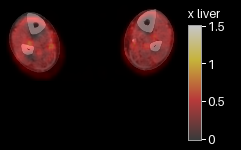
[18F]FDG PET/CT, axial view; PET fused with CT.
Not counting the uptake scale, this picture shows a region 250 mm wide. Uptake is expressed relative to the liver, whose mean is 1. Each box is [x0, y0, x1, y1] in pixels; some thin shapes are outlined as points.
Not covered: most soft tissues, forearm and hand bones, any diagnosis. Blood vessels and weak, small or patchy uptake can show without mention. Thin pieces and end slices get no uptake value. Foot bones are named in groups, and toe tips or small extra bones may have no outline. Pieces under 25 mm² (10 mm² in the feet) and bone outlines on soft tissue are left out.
Lower legs.
| Structure | Location | Uptake |
|---|---|---|
| left fibula | [150, 41, 160, 51] | - |
| right fibula | [22, 44, 33, 54] | - |
| left tibia | [137, 10, 155, 32] | about 0.1 x liver |
| right tibia | [27, 13, 44, 34] | about 0.2 x liver |